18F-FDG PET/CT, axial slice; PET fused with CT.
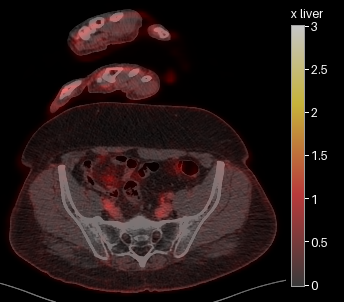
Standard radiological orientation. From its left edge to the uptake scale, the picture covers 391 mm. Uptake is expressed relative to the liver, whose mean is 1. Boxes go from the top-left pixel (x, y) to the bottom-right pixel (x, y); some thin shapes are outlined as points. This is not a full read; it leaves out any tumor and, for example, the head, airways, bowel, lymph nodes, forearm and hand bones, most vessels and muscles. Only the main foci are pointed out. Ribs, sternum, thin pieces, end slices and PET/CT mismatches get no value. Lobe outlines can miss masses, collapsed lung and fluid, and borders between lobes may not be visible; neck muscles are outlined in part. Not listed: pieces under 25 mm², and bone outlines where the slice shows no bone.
Pelvis.
The left iliac artery is at (167, 192) to (173, 198). Right iliac artery: (104, 199) to (109, 205). The left iliac vein is at (156, 203) to (172, 216). The right iliac vein is at (105, 203) to (113, 210). The left deep back muscles are at (150, 255) to (166, 267), mean uptake 0.2 times the liver's. Right deep back muscles, (114, 256) to (137, 269), mean uptake 0.2 times the liver's. The left gluteus maximus is at (195, 236) to (237, 258), mean uptake 0.1 times the liver's. Right gluteus maximus (45, 239) to (93, 266): mean uptake 0.1 times the liver's. Left gluteus medius outline (235, 173) (242, 174) (249, 187) (247, 192) (249, 200) (243, 220) (238, 227) (217, 238) (196, 244) (196, 237) (202, 228) (228, 204): mean uptake 0.2 times the liver's. Right gluteus medius outline (40, 176) (48, 177) (54, 208) (64, 220) (82, 234) (84, 245) (76, 244) (41, 227) (35, 215) (30, 194) (32, 183): mean uptake 0.2 times the liver's. Left gluteus minimus outline (225, 168) (229, 168) (231, 171) (229, 195) (226, 204) (216, 215) (210, 217) (221, 196): mean uptake 0.2 times the liver's. The right gluteus minimus is at outline (53, 173) (57, 176) (61, 204) (67, 211) (70, 220) (64, 217) (53, 204) (50, 183), mean uptake 0.2 times the liver's. Left iliopsoas (171, 166) to (216, 215): mean uptake 0.1 times the liver's. The right iliopsoas is at (68, 177) to (102, 216), mean uptake 0.1 times the liver's. Left ilium outline (218, 161) (223, 163) (223, 173) (217, 205) (200, 224) (185, 254) (176, 257) (174, 250) (182, 231) (182, 219) (193, 216) (205, 206) (216, 183): mean uptake 0.1 times the liver's. The right ilium is at outline (59, 165) (64, 166) (65, 178) (74, 206) (85, 217) (98, 218) (95, 220) (95, 225) (104, 241) (108, 256) (106, 259) (94, 254) (80, 226) (65, 209) (61, 196), mean uptake 0.1 times the liver's. Sacrum (96, 216) to (182, 266): mean uptake 0.1 times the liver's.